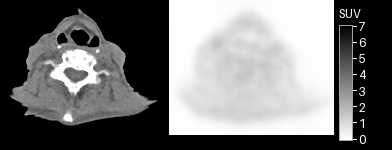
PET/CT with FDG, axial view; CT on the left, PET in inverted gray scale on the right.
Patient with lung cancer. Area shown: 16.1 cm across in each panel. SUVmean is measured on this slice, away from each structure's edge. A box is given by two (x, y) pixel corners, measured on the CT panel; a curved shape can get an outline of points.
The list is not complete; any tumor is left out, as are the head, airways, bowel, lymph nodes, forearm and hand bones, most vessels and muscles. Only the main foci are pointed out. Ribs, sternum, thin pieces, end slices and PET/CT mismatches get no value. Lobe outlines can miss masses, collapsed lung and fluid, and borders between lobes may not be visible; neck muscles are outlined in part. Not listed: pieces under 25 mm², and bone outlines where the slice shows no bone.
Level of the middle cervical spine.
| Structure | Location | Uptake |
|---|---|---|
| left deep back muscles (part) | (79, 92)-(101, 111) | SUVmean about 1.1 |
| right deep back muscles (part) | (41, 88)-(63, 108) | SUVmean about 1.0 |
| cervical vertebrae (parts of three levels) | (70, 49)-(87, 57) and outline (65, 52) (76, 57) (94, 58) (97, 61) (92, 70) (106, 71) (107, 74) (99, 74) (100, 81) (85, 82) (75, 94) (71, 93) (61, 79) (51, 76) (55, 68) (45, 62) (52, 60) (60, 65) (64, 62) (62, 54) and (65, 114)-(70, 121) | - |